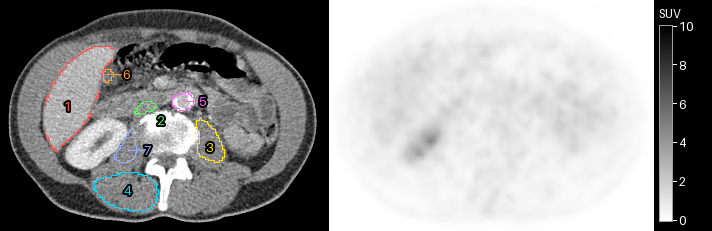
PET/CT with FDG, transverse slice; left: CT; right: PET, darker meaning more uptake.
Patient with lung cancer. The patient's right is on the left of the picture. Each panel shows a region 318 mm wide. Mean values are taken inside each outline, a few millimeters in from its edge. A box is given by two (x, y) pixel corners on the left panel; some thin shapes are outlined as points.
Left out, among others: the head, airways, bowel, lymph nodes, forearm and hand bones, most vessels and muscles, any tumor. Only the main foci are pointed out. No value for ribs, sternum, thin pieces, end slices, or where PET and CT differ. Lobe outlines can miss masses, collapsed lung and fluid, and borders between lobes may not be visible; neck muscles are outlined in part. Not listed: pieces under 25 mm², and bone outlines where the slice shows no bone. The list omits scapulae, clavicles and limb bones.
The slice passes through the abdomen.
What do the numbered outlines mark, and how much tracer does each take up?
1: liver, mean SUV 1.3
2: IVC
3: left psoas muscle, mean SUV 0.7
4: right paraspinal muscles, mean SUV 0.5
5: aorta, mean SUV 1.2
6: gallbladder
7: right psoas muscle, mean SUV 0.7
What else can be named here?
Right kidney: (66, 118)-(127, 168); mean SUV 2.1
Left paraspinal muscles: (172, 172)-(235, 211); mean SUV 0.5
Vertebrae (parts of two levels): (141, 113)-(197, 153) and (178, 157)-(191, 178) and (144, 159)-(156, 173) and outline (153, 165) (160, 166) (166, 176) (169, 170) (174, 170) (177, 166) (185, 176) (173, 178) (169, 183) (165, 210) (158, 207) (161, 183) (159, 176) (149, 173); mean SUV 0.9
Increased uptake in or close to the right kidney lies at (98, 137)-(105, 143); SUV up to 4.8 here.